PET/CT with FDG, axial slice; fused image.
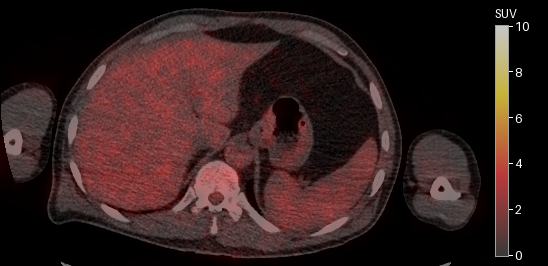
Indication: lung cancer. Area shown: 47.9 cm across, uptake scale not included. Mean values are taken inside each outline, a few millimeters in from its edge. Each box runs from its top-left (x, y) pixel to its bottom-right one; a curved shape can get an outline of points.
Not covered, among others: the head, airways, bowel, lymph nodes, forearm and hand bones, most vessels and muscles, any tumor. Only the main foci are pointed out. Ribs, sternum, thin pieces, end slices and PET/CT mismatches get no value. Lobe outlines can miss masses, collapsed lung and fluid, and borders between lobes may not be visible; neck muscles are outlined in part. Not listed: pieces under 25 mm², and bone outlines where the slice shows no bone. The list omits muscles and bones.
Abdomen.
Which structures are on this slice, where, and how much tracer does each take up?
[{"structure": "liver", "location": "(77, 34) to (276, 209)", "uptake": "SUVmean 1.8"}, {"structure": "left lower lobe", "location": "(248, 183) to (254, 204)"}, {"structure": "spleen", "location": "(264, 137) to (377, 227)", "uptake": "SUVmean 1.6"}, {"structure": "stomach", "location": "(249, 96) to (313, 169)", "uptake": "SUVmean 0.9"}, {"structure": "aorta", "location": "(224, 140) to (251, 167)", "uptake": "SUVmean 1.4"}, {"structure": "inferior vena cava", "location": "(192, 139) to (210, 149)"}]